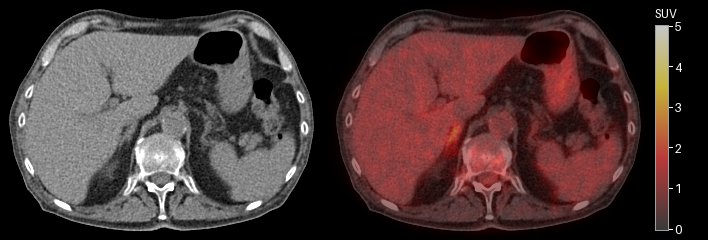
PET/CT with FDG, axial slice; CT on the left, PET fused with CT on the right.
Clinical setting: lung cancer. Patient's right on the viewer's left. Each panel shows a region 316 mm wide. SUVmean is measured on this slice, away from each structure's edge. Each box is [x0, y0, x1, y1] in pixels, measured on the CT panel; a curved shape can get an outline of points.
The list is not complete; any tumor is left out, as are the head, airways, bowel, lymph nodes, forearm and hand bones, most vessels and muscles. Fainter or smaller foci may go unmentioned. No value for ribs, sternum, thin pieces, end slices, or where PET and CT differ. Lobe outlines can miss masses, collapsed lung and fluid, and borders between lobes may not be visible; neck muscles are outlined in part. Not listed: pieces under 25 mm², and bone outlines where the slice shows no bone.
Abdomen.
| Structure | Location | Uptake |
|---|---|---|
| left adrenal gland | [200, 116, 210, 143] | - |
| right adrenal gland | [117, 121, 136, 146] | - |
| right kidney | [105, 163, 116, 175] | - |
| liver | [26, 32, 198, 203] | SUVmean 1.1 |
| pancreas | [245, 133, 261, 148] | - |
| spleen | [209, 135, 295, 200] | SUVmean 1.1 |
| stomach | [189, 29, 250, 111] | SUVmean 0.9 |
| aorta | [162, 110, 187, 135] | SUVmean 0.9 |
| inferior vena cava | [125, 110, 147, 123] | - |
| portal and splenic vein | [109, 98, 118, 108] | - |
| left deep back muscles | [168, 193, 222, 219] | SUVmean 0.5 |
| right deep back muscles | [106, 195, 155, 219] | SUVmean 0.5 |
| vertebra | [136, 149, 184, 177] and outline 146,183 155,184 160,189 166,184 173,184 173,189 165,192 164,219 159,217 159,197 155,192 149,191 | SUVmean 1.3 |
| right ribs | [25, 86, 33, 97] and [19, 112, 24, 125] and [25, 158, 33, 172] and [123, 178, 136, 194] and [54, 200, 70, 209] | - |
| left ribs | [297, 92, 304, 102] and [302, 121, 307, 134] and [286, 166, 295, 180] and [185, 178, 198, 192] and [248, 201, 261, 209] | - |